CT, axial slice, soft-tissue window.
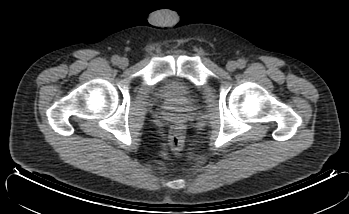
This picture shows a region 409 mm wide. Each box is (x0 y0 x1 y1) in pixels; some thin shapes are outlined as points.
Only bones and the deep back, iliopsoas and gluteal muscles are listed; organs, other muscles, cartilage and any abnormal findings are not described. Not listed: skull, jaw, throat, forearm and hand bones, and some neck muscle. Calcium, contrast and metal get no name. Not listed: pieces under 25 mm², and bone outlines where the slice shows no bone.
The slice passes through the pelvis.
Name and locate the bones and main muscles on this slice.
On this slice:
- Left pelvic bone around the acetabulum: (215 88 249 146)
- Left pubis: (177 56 211 85)
- Right pelvic bone around the acetabulum: (99 81 130 144)
- Right pubis: (135 56 174 84)
- Coccyx or lowest sacrum: (169 180 183 187)
- Left femur: (229 82 300 140)
- Right femur: (47 79 118 135)
- Left gluteus maximus: (193 136 309 191)
- Right gluteus maximus: (49 135 156 189)
- Right gluteus medius: (40 100 46 113)
- Left iliopsoas muscle: (243 63 273 91)
- Right iliopsoas muscle: (88 58 111 75)